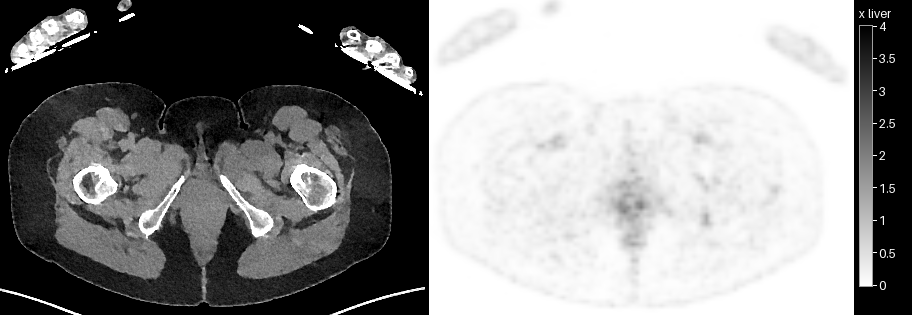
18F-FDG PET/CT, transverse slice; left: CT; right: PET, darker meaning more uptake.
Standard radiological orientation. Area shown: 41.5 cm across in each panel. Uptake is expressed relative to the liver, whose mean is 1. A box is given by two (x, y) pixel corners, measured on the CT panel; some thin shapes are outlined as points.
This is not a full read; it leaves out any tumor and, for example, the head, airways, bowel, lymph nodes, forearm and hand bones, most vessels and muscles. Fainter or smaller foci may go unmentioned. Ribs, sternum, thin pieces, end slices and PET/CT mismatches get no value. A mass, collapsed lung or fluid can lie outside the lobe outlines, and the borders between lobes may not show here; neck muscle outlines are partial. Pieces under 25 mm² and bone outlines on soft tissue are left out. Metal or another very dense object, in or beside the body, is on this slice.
Pelvis.
Outlined structures:
Left gluteus maximus: (242, 210)-(346, 277); mean uptake 0.2 times the liver's
Right gluteus maximus: (57, 209)-(163, 274); mean uptake 0.2 times the liver's
Left iliopsoas: (285, 152)-(301, 168)
Left inferior pubic (ischiopubic) ramus and ischium: outline (219, 175) (226, 176) (248, 204) (272, 218) (272, 226) (267, 232) (254, 236) (247, 216) (231, 199); mean uptake 0.3 times the liver's
Right inferior pubic (ischiopubic) ramus and ischium: outline (182, 176) (183, 183) (164, 212) (160, 225) (145, 236) (139, 228) (142, 213) (155, 209); mean uptake 0.3 times the liver's
Left femur: (291, 163)-(336, 210); mean uptake 0.2 times the liver's
Right femur: (73, 165)-(118, 204); mean uptake 0.2 times the liver's